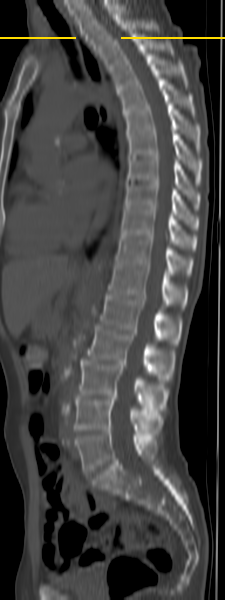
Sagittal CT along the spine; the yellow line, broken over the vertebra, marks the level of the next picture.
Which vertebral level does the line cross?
The slice is at T2.
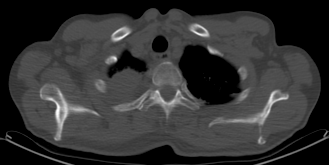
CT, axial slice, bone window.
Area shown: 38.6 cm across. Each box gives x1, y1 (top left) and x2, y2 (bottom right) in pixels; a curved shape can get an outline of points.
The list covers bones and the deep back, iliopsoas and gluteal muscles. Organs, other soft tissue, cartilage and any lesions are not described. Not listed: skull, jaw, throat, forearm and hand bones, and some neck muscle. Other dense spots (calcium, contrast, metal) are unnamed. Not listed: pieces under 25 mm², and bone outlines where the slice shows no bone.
T2 vertebra: x1=152 y1=62 x2=181 y2=85. The part of T3 is at outline 177,89 195,105 195,109 178,104 167,117 158,103 144,110 140,109 156,90 168,102 173,99. Left 1st rib at x1=208 y1=45 x2=221 y2=55. Left 2nd rib at x1=238 y1=67 x2=246 y2=79. Left 3rd rib at x1=181 y1=83 x2=198 y2=104 and x1=236 y1=89 x2=249 y2=103. Right 1st rib: x1=105 y1=55 x2=116 y2=64. Right 2nd rib at x1=96 y1=80 x2=106 y2=91. Right 3rd rib: x1=113 y1=92 x2=147 y2=110. Left clavicle: x1=190 y1=24 x2=209 y2=38. Right clavicle at x1=111 y1=27 x2=130 y2=42. The left scapula is at outline 275,89 286,92 288,98 272,105 261,131 263,143 258,142 260,134 255,123 216,123 219,119 245,117 260,110 270,92. Right scapula: outline 47,83 55,84 73,103 96,113 70,114 64,121 58,140 54,137 56,106 52,101 40,97 40,89. Left deep back muscles: x1=171 y1=107 x2=195 y2=130. Right deep back muscles: x1=136 y1=106 x2=162 y2=126.